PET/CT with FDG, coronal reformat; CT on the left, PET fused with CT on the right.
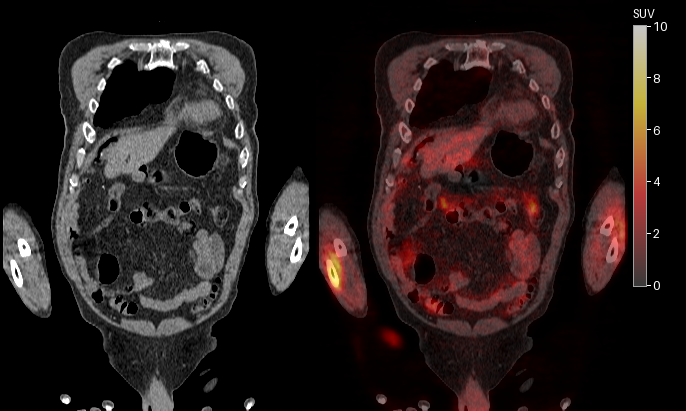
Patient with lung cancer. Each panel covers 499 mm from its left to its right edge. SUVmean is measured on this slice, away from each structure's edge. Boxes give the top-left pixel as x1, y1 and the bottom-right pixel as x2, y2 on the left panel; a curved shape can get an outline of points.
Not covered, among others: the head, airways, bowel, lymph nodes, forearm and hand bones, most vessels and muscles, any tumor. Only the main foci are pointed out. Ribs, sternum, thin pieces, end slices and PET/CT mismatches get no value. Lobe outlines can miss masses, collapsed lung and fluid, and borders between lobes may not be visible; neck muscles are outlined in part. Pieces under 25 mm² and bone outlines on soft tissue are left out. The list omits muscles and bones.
The plane lies in the front part of the trunk.
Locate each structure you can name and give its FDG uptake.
| Structure | Location | Uptake |
|---|---|---|
| liver | x1=103 y1=128 x2=175 y2=177 | SUVmean about 2.3 |
| right middle lobe | x1=94 y1=94 x2=148 y2=127 and x1=151 y1=94 x2=168 y2=102 | SUVmean about 0.3 |
| right upper lobe | x1=103 y1=62 x2=172 y2=100 | SUVmean about 0.4 |
| stomach | x1=173 y1=129 x2=218 y2=177 and x1=132 y1=169 x2=168 y2=183 | SUVmean about 0.2 |
| right ventricle | x1=180 y1=99 x2=218 y2=121 | SUVmean about 1.2 |
Increased uptake in or next to an elbow, forearm or hand covers x1=9 y1=251 x2=25 y2=290 (peak SUV 7.9 in this picture). A focus of increased uptake lies in or next to an elbow, forearm or hand, at x1=298 y1=218 x2=307 y2=241; peak SUV 4.5 in this picture.
Further areas of uptake in the abdomen or pelvis: x1=212 y1=201 x2=220 y2=213, x1=124 y1=197 x2=131 y2=207 and x1=116 y1=304 x2=118 y2=307; highest among them: peak SUV 5.7 in this picture.